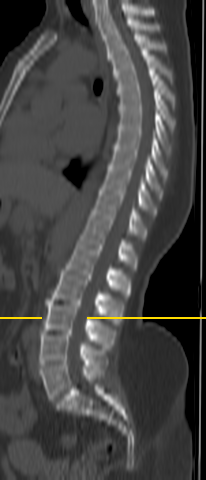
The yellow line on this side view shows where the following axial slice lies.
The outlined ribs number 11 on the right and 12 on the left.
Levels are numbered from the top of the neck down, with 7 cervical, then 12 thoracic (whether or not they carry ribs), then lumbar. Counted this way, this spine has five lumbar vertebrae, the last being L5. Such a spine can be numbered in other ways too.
The line crosses the L3 vertebral body.
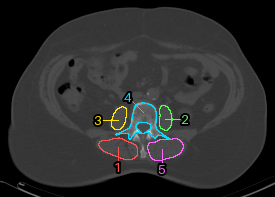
CT, axial slice, bone window.
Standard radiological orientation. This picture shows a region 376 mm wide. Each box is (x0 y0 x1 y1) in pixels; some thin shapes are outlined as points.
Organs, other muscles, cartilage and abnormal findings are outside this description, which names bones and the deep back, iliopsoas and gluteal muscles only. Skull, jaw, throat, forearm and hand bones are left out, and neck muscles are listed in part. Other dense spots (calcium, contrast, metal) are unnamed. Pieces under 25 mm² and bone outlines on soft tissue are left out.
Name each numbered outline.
1: right deep back muscles
2: left psoas
3: right psoas
4: L3 vertebra
5: left deep back muscles
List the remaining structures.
Part of L2: (140 146 146 157) and (133 134 138 140) and (146 134 149 139)